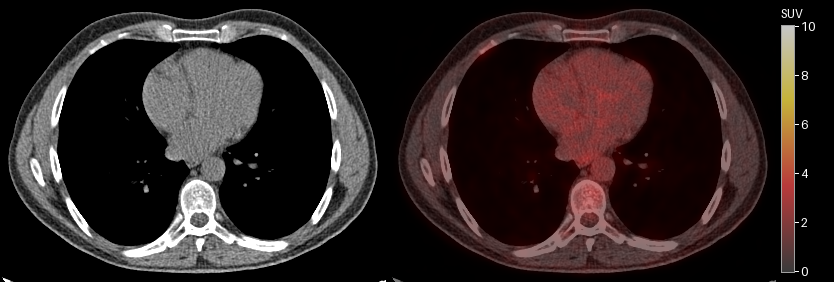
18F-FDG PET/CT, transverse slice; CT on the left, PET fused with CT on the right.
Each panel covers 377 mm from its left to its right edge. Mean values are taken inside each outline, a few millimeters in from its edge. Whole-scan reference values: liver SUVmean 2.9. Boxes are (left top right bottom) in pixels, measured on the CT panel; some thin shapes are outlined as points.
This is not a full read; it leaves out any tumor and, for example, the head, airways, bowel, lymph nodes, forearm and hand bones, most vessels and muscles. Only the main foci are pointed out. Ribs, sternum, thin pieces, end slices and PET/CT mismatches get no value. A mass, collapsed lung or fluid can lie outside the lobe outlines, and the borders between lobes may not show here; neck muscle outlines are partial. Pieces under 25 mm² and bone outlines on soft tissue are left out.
The slice passes through the chest.
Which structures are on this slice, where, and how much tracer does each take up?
Outlined structures:
- Left lower lobe: (220 141 330 238); SUVmean 0.5, well below the liver
- Right lower lobe: (65 138 189 245); SUVmean 0.6, well below the liver
- Right middle lobe: (59 41 176 180); SUVmean 0.4, well below the liver
- Left upper lobe: (222 36 330 149); SUVmean 0.4, well below the liver
- Myocardium: outline 242,61 252,62 261,69 265,78 265,97 252,128 236,135 233,130 248,114 253,101 254,84 250,76 239,75 221,94 201,98 200,95 226,70; SUVmean 1.5, below the liver
- Left atrium: (171 116 232 155); SUVmean 1.9, below the liver
- Right atrium: (140 70 189 131); SUVmean 1.9, below the liver
- Left ventricle: (197 75 253 129); SUVmean 1.9, below the liver
- Right ventricle: (165 49 236 98); SUVmean 1.8, below the liver
- Aorta: (200 156 225 180); SUVmean 2.0, below the liver
- Left deep back muscles: (205 236 247 260); SUVmean 0.7
- Right deep back muscles: (163 238 195 260); SUVmean 0.8
- Right scapula: (31 160 43 185)
- Sternum: (172 29 219 40)
- Vertebrae (parts of two levels): outline 196,179 212,189 215,196 213,220 232,235 232,242 226,242 213,232 188,232 175,245 168,245 173,233 185,220 180,203 182,190 and (197 238 204 249); SUVmean 2.0
- Right ribs: (51 89 65 126) and (51 149 61 181) and (68 199 92 237) and outline 180,214 180,221 161,251 142,255 126,254 131,250 142,249 152,244 171,228
- Left ribs: (323 84 335 118) and (331 141 339 171) and (311 189 330 223) and (234 235 286 251)